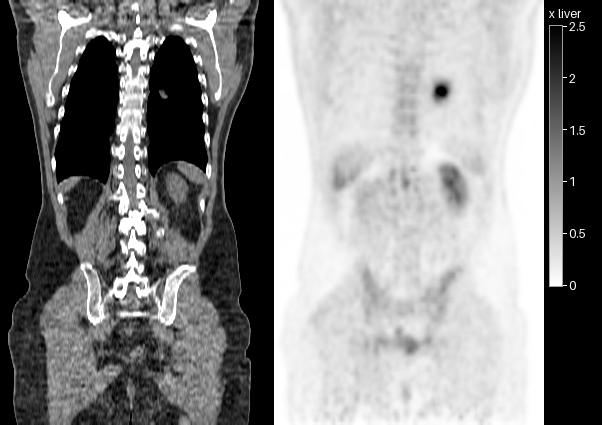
FDG PET/CT, coronal slice; left: CT; right: PET, darker meaning more uptake.
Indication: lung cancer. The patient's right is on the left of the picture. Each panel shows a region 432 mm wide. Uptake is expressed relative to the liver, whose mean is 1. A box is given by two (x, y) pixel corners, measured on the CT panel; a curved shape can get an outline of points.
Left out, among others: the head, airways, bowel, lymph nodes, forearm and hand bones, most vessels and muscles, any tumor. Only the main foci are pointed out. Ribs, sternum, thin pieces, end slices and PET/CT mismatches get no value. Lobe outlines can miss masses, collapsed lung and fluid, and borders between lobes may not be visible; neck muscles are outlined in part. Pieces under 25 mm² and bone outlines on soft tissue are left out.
The plane lies in the back part of the trunk.
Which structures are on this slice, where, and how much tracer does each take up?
Left kidney (167, 175)-(186, 202): mean uptake 1.5 times the liver's. Liver: (62, 178)-(78, 190). The left lower lobe is at (147, 44)-(205, 174), mean uptake 0.3 times the liver's. Right lower lobe, (56, 62)-(118, 180), mean uptake 0.3 times the liver's. Left upper lobe at (157, 37)-(181, 61). Right upper lobe (80, 37)-(114, 61): mean uptake 0.3 times the liver's. Spleen, (179, 162)-(202, 183), mean uptake 0.5 times the liver's. Left deep back muscles (140, 0)-(158, 33) and (143, 241)-(164, 265): mean uptake 0.5 times the liver's. Right deep back muscles (97, 212)-(123, 280) and (116, 6)-(134, 40): mean uptake 0.4 times the liver's. Left gluteus maximus (161, 303)-(224, 424): mean uptake 0.3 times the liver's. Right gluteus maximus (42, 287)-(113, 424): mean uptake 0.3 times the liver's. The left gluteus medius is at (177, 275)-(202, 321), mean uptake 0.3 times the liver's. Right gluteus medius, (71, 269)-(86, 308), mean uptake 0.4 times the liver's. Left ilium, (160, 266)-(195, 324), mean uptake 0.8 times the liver's. The right ilium is at (80, 262)-(100, 324), mean uptake 0.7 times the liver's. Sacrum, (101, 284)-(160, 321), mean uptake 0.6 times the liver's. The left scapula is at outline (211, 9) (215, 9) (216, 12) (216, 18) (212, 28) (212, 36) (216, 50) (216, 58) (219, 66) (221, 81) (218, 99) (216, 99) (215, 94) (219, 90) (220, 75) (218, 74) (216, 68) (216, 59) (214, 47) (211, 43) (211, 37) (209, 36) (208, 31) (204, 30) (203, 27) (194, 27) (193, 24) (187, 24) (187, 22) (185, 21) (185, 19) (193, 19) (194, 22) (202, 22) (203, 19) (207, 18), mean uptake 0.4 times the liver's. Right scapula, outline (59, 9) (67, 12) (71, 19) (84, 19) (85, 16) (86, 19) (87, 16) (90, 16) (90, 18) (86, 24) (75, 24) (74, 27) (69, 27) (63, 34) (58, 56) (58, 68) (50, 81) (53, 102) (52, 105) (48, 105) (47, 94) (51, 75) (56, 68) (62, 30) (59, 21), mean uptake 0.5 times the liver's. Vertebrae (parts of 17 levels), (132, 3)-(137, 8) and (136, 16)-(138, 24) and (134, 28)-(141, 40) and (118, 34)-(154, 49) and (123, 50)-(131, 58) and (140, 50)-(146, 58) and (125, 66)-(144, 83) and (123, 81)-(143, 96) and (122, 97)-(142, 111) and (120, 112)-(141, 127) and (120, 128)-(127, 143) and (132, 128)-(139, 143) and (118, 144)-(124, 158) and (134, 147)-(140, 158) and (117, 166)-(122, 177) and (135, 166)-(139, 177) and (113, 181)-(128, 208) and (137, 184)-(145, 196) and (119, 200)-(123, 215) and outline (140, 200) (143, 200) (147, 209) (154, 209) (157, 215) (141, 215) (139, 233) (134, 224) (127, 228) (126, 233) (124, 219) (129, 218) (130, 209) (141, 211) and (119, 219)-(123, 233) and (140, 222)-(145, 233) and (157, 228)-(163, 236) and (128, 231)-(140, 252) and (141, 244)-(145, 255) and (124, 247)-(126, 252) and (121, 247)-(123, 252) and (127, 253)-(141, 271) and (117, 269)-(144, 283), mean uptake 0.7 times the liver's. The right ribs are at (86, 31)-(116, 40) and (76, 47)-(84, 55) and (116, 50)-(122, 55) and (119, 62)-(124, 71) and (69, 66)-(76, 74) and (120, 78)-(123, 86) and (62, 84)-(68, 96) and (120, 97)-(122, 102) and (59, 106)-(63, 118) and (54, 125)-(58, 140) and (116, 125)-(119, 133) and (112, 147)-(115, 155) and (52, 156)-(55, 171) and (58, 194)-(61, 202). The left ribs are at (170, 25)-(180, 30) and (155, 37)-(163, 43) and (187, 37)-(196, 46) and (149, 50)-(153, 58) and (194, 56)-(201, 65) and (144, 66)-(148, 74) and (199, 75)-(205, 86) and (202, 94)-(207, 105) and (203, 112)-(208, 124) and (141, 128)-(145, 136) and (205, 134)-(209, 146) and (141, 147)-(145, 155) and (206, 166)-(210, 177) and (142, 169)-(146, 174) and (200, 200)-(204, 208).
A focus of increased uptake lies in the left lung field, in or next to the left lower lobe, at (160, 84)-(174, 99); peak above 2.5 times the liver's mean, the top of the scale.